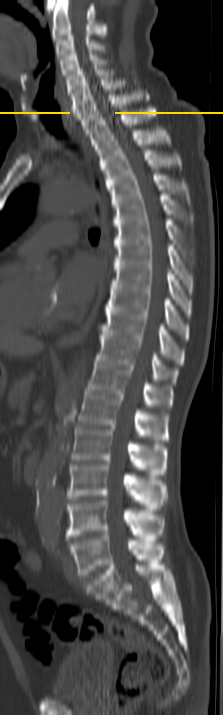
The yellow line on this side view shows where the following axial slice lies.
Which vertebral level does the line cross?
The line runs through the body of C7.
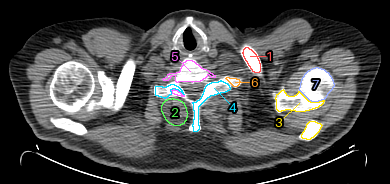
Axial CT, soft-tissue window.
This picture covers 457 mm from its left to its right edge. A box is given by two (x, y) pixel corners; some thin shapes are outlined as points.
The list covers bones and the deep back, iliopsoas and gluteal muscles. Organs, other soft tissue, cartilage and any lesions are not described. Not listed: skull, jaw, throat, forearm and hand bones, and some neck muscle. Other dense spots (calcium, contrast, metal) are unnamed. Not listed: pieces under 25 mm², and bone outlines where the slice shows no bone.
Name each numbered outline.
1: left clavicle
2: right deep back muscles (part)
3: left scapula
4: T1 vertebra
5: C7 vertebra
6: left 1st rib
7: left humerus
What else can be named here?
Right clavicle: (110, 64)-(132, 111)
Right humerus: (50, 62)-(94, 111)
Right scapula: (82, 73)-(114, 111) and (53, 118)-(85, 133)
Left deep back muscles (part): (202, 98)-(225, 128)